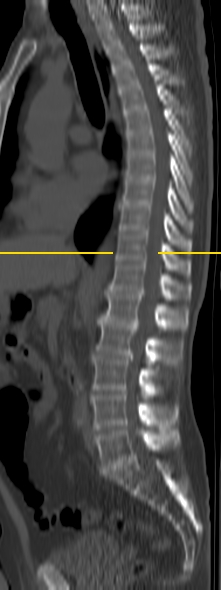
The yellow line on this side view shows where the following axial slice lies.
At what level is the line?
Level: T11.
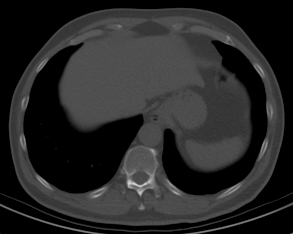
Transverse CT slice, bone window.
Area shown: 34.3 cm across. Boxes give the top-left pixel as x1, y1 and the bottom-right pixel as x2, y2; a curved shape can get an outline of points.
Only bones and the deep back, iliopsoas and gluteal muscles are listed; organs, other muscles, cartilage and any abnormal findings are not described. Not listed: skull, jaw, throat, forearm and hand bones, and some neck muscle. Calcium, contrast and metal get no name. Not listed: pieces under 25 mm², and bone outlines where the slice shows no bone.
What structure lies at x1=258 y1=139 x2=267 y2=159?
Left 9th rib.
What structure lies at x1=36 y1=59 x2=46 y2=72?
Right 7th rib.
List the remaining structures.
Right 10th rib: x1=36 y1=175 x2=52 y2=190
Left 10th rib: x1=217 y1=183 x2=240 y2=198
Part of T10: x1=139 y1=205 x2=143 y2=209
Left deep back muscles: x1=145 y1=194 x2=201 y2=212
Left 11th rib: x1=166 y1=180 x2=181 y2=194
Right 8th rib: x1=22 y1=96 x2=27 y2=110
T11 vertebra: x1=123 y1=146 x2=159 y2=196
Left 7th rib: x1=254 y1=64 x2=264 y2=78
Right 11th rib: x1=89 y1=187 x2=107 y2=197
Right deep back muscles: x1=90 y1=191 x2=136 y2=211
Left 8th rib: x1=266 y1=103 x2=272 y2=119
Right 9th rib: x1=20 y1=134 x2=25 y2=150